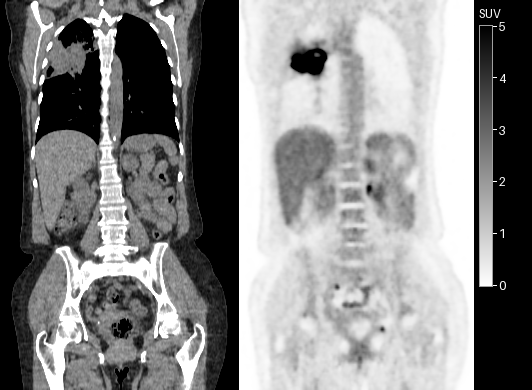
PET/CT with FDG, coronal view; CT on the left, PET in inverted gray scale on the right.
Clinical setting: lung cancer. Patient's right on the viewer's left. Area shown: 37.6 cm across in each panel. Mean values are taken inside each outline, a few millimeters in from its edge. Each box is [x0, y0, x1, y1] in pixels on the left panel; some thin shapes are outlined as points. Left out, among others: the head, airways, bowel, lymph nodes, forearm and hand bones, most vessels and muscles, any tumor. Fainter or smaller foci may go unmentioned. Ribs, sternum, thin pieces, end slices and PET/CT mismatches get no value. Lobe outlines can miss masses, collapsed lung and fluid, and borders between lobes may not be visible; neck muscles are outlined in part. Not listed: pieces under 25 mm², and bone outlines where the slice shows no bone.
The plane lies in the back part of the trunk.
[{"structure": "right adrenal gland", "location": "[90, 157, 95, 167]"}, {"structure": "left kidney", "location": "[131, 168, 147, 198] and [123, 154, 138, 170]", "uptake": "SUVmean 2.7, similar to the liver"}, {"structure": "right kidney", "location": "[73, 178, 88, 218] and [86, 175, 90, 177]"}, {"structure": "liver", "location": "[35, 129, 95, 230]", "uptake": "SUVmean 2.6"}, {"structure": "left lower lobe", "location": "[115, 51, 177, 141]", "uptake": "SUVmean 0.5, well below the liver"}, {"structure": "right lower lobe", "location": "[35, 59, 99, 142]", "uptake": "SUVmean 0.6, well below the liver"}, {"structure": "left upper lobe", "location": "[115, 14, 170, 79]", "uptake": "SUVmean 0.3, well below the liver"}, {"structure": "right upper lobe", "location": "[56, 19, 97, 65] and [47, 66, 53, 76]", "uptake": "SUVmean 0.9, well below the liver"}, {"structure": "pancreas", "location": "[140, 154, 154, 170]", "uptake": "SUVmean 1.8, below the liver"}, {"structure": "spleen", "location": "[153, 135, 175, 155]", "uptake": "SUVmean 1.9, below the liver"}, {"structure": "stomach", "location": "[125, 135, 154, 151]", "uptake": "SUVmean 2.4, similar to the liver"}, {"structure": "aorta", "location": "[110, 56, 123, 148]", "uptake": "SUVmean 1.9, below the liver"}, {"structure": "left deep back muscles", "location": "[104, 0, 118, 15]", "uptake": "SUVmean 0.9"}, {"structure": "right deep back muscles", "location": "[84, 0, 99, 18]", "uptake": "SUVmean 1.0"}, {"structure": "left gluteus maximus", "location": "[202, 306, 203, 314]"}, {"structure": "left gluteus medius", "location": "[163, 250, 202, 323]", "uptake": "SUVmean 0.8"}, {"structure": "right gluteus medius", "location": "[30, 254, 63, 331]", "uptake": "SUVmean 0.7"}, {"structure": "left gluteus minimus", "location": "[172, 297, 184, 316]"}, {"structure": "right gluteus minimus", "location": "outline 62,290 64,290 64,300 56,323 51,328 54,311 56,310 58,299"}, {"structure": "left psoas", "location": "[127, 205, 146, 246]", "uptake": "SUVmean 0.8"}, {"structure": "right psoas", "location": "[81, 208, 97, 253]", "uptake": "SUVmean 0.8"}, {"structure": "left ilium and acetabulum", "location": "[146, 243, 177, 337]", "uptake": "SUVmean 1.3"}, {"structure": "left inferior pubic (ischiopubic) ramus", "location": "[140, 352, 145, 363]"}, {"structure": "right ilium and acetabulum", "location": "[56, 247, 86, 340]", "uptake": "SUVmean 1.4"}, {"structure": "right inferior pubic (ischiopubic) ramus", "location": "[98, 353, 103, 363]"}, {"structure": "sacrum", "location": "[81, 259, 148, 286]", "uptake": "SUVmean 1.6"}, {"structure": "left clavicle", "location": "[150, 0, 163, 6]"}, {"structure": "left femur", "location": "[176, 324, 203, 389] and [162, 317, 180, 335]", "uptake": "SUVmean 0.9"}, {"structure": "right femur", "location": "[36, 320, 80, 389]", "uptake": "SUVmean 0.9"}, {"structure": "left scapula", "location": "outline 156,10 158,10 159,13 160,14 161,14 161,15 162,16 168,16 169,15 169,14 172,14 172,15 173,16 173,22 172,23 172,32 174,35 174,41 175,42 175,44 176,45 176,50 177,51 177,57 178,58 178,72 179,73 179,76 180,77 180,85 179,86 177,83 177,80 178,79 178,70 177,69 177,54 176,53 176,49 175,48 175,42 173,39 173,35 172,34 172,31 170,29 170,28 167,23 164,22 164,21 163,20 161,20 161,19 160,18 158,18 158,17 157,16 156,16", "uptake": "SUVmean 0.7"}, {"structure": "right scapula", "location": "outline 32,2 37,3 37,11 41,22 46,26 51,23 51,27 44,30 39,38 34,83 34,63 38,38 40,36 40,26 32,11"}, {"structure": "vertebrae (parts of 17 levels)", "location": "[99, 0, 102, 4] and [98, 10, 108, 18] and [106, 17, 114, 25] and [90, 19, 100, 25] and [98, 30, 113, 44] and [99, 45, 113, 57] and [99, 58, 111, 71] and [101, 70, 109, 83] and [103, 84, 107, 90] and [103, 98, 105, 102] and [102, 114, 106, 116] and [102, 122, 106, 127] and [101, 131, 110, 144] and [100, 147, 113, 162] and [100, 164, 119, 183] and [99, 185, 123, 202] and [98, 206, 127, 225] and [101, 227, 125, 242] and [94, 245, 136, 260]", "uptake": "SUVmean 2.1"}, {"structure": "right ribs", "location": "[85, 17, 90, 22] and [54, 28, 62, 36] and [93, 30, 96, 36] and [46, 44, 50, 51] and [42, 59, 45, 67] and [40, 75, 42, 85] and [38, 93, 41, 104] and [35, 119, 38, 132] and [31, 147, 33, 158] and [33, 178, 36, 186]"}, {"structure": "left ribs", "location": "[116, 16, 120, 20] and [150, 24, 157, 32] and [114, 28, 116, 36] and [161, 40, 166, 48] and [167, 58, 171, 65] and [171, 75, 174, 85] and [173, 94, 176, 106] and [175, 117, 178, 128] and [179, 143, 182, 153] and [178, 173, 181, 181]"}]
Increased uptake in or close to the left kidney lies at [128, 185, 131, 191]; peak above SUV 5, the top of the scale.
Increased uptake in the chest, right of the midline, next to the right lower lobe and the right upper lobe covers [51, 47, 87, 74] (peak above SUV 5, the top of the scale).